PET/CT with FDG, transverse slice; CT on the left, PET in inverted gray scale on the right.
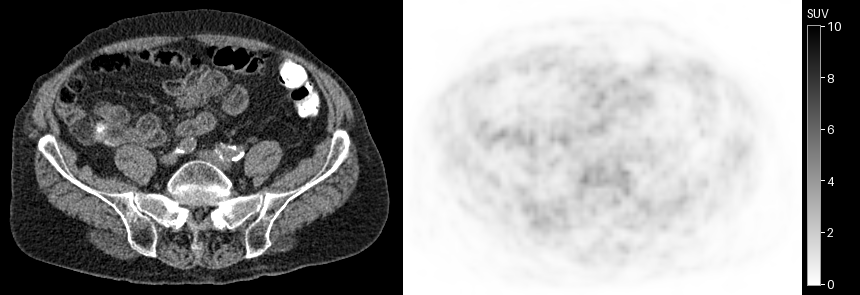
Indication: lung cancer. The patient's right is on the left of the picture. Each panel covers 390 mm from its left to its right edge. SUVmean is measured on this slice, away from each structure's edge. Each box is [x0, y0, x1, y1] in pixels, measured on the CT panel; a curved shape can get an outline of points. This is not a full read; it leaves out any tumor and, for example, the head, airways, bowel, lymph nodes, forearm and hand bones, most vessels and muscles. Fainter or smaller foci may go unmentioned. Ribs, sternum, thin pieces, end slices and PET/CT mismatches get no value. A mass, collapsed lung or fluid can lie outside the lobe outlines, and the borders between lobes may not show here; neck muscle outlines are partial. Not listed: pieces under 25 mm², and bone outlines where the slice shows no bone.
The slice passes through the pelvis.
The left iliac artery is at [216, 144, 244, 159], SUVmean about 1.6. Right iliac artery [174, 137, 195, 153]: SUVmean about 1.5. Left iliac vein, [199, 150, 232, 170], SUVmean about 1.8. Right common iliac vein at [160, 153, 176, 166]. Left deep back muscles, [207, 236, 239, 266], SUVmean about 1.1. The right deep back muscles are at [159, 233, 192, 266], SUVmean about 0.9. Left gluteus maximus: [274, 239, 296, 250]. Right gluteus maximus [83, 230, 129, 258]: SUVmean about 0.6. The left gluteus medius is at outline 348,156 355,157 356,179 343,203 296,232 289,235 277,232 277,222 285,211 300,197 329,182 344,166, SUVmean about 0.7. The right gluteus medius is at outline 37,159 45,162 77,193 96,200 115,213 121,221 121,230 111,232 94,226 51,203 37,184, SUVmean about 0.8. The left iliacus is at outline 325,136 330,137 329,152 318,172 286,189 271,189 271,184 310,154, SUVmean about 0.9. Left psoas [245, 142, 279, 178]: SUVmean about 1.2. Right psoas, [116, 145, 153, 179], SUVmean about 1.6. The right iliacus is at outline 63,147 69,148 77,167 89,168 100,177 126,180 129,189 108,190 88,183 68,163, SUVmean about 1.4. The left ilium is at outline 336,128 346,131 349,139 346,158 326,178 287,202 272,222 269,246 259,255 247,258 245,233 259,216 265,194 286,193 312,179 327,161, SUVmean about 1.3. Right ilium outline 45,134 53,134 65,164 86,185 106,193 132,191 136,209 155,227 155,256 134,249 128,241 127,227 120,214 104,199 63,176 46,158 39,149 40,137: SUVmean about 1.7. The sacrum is at [134, 193, 262, 241], SUVmean about 1.8. Vertebra, [167, 160, 232, 195], SUVmean about 2.8.